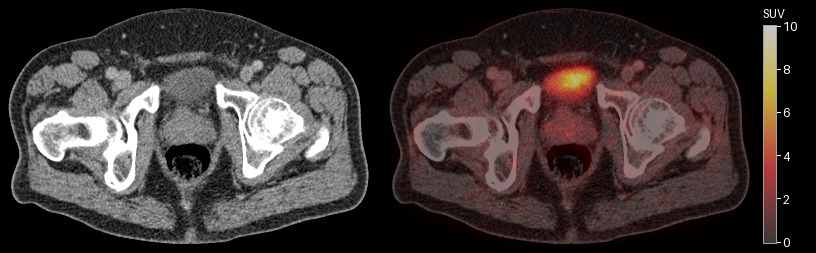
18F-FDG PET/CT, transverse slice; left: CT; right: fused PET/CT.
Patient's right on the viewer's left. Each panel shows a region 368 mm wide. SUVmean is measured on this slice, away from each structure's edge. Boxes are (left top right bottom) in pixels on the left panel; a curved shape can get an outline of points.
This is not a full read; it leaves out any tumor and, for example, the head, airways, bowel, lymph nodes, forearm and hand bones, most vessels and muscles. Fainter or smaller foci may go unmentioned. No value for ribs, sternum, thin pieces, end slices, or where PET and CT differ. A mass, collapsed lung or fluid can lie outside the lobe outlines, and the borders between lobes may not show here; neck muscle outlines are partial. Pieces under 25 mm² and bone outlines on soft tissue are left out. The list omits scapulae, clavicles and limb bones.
Pelvis.
Structures:
- Left iliac or femoral artery: (253 61 263 70)
- Right iliac or femoral artery: (105 68 116 78)
- Left iliac or femoral vein: (240 65 253 81)
- Right iliac or femoral vein: (116 70 130 86)
- Left gluteus maximus: outline 339,150 346,151 352,176 349,187 343,192 235,226 213,227 208,221 211,208 219,202 312,173; mean SUV 0.6
- Right gluteus maximus: outline 34,161 62,173 89,179 117,198 163,205 170,214 169,226 148,226 124,220 42,192 30,178; mean SUV 0.6
- Left iliopsoas muscle: (262 64 293 93); mean SUV 0.8
- Right iliopsoas muscle: (73 81 106 109); mean SUV 0.8
- Left pelvic bone: outline 217,84 228,90 256,94 255,107 247,111 244,121 246,129 281,147 256,177 244,175 239,121 232,109 217,104 214,90; mean SUV 0.9
- Right pelvic bone: outline 153,85 159,87 158,107 153,112 140,110 133,119 136,131 133,180 124,189 116,190 105,180 108,161 103,154 111,145 128,140 125,110; mean SUV 0.8
There is increased uptake at (167 69 210 92) (SUV up to 8.7 here).